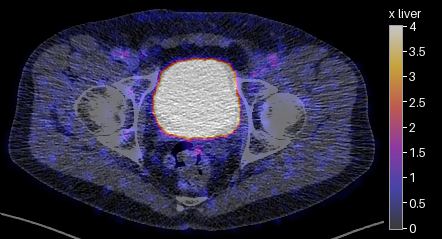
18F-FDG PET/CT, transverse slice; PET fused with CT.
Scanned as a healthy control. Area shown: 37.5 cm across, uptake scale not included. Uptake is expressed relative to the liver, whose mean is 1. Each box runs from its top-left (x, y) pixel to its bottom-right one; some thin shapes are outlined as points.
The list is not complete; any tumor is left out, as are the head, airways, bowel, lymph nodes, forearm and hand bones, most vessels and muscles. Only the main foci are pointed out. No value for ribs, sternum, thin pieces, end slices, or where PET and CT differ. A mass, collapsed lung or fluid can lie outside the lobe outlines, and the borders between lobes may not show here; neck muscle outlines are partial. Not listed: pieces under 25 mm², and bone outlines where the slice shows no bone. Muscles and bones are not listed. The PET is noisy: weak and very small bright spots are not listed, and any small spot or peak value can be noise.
Pelvis.
On this slice:
Urinary bladder: (157, 59) to (231, 101); peak above 4 times the liver's mean, the top of the scale
Left femoral artery: (266, 51) to (278, 63)
Right femoral artery: (111, 47) to (122, 60)
Left external iliac or femoral vein: (249, 56) to (267, 74); mean uptake 0.6 times the liver's
Right femoral vein: (123, 50) to (139, 67); mean uptake 0.8 times the liver's
Increased uptake in or close to the urinary bladder lies at (153, 58) to (240, 138); peak above 4 times the liver's mean, the top of the scale. The bladder's area of uptake on PET is larger than its outline on the CT.